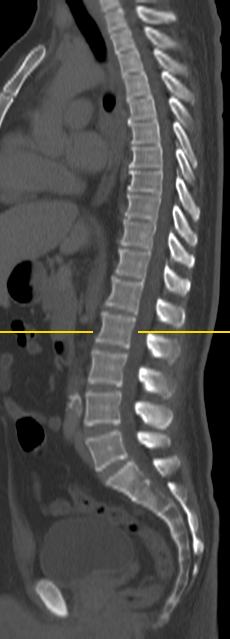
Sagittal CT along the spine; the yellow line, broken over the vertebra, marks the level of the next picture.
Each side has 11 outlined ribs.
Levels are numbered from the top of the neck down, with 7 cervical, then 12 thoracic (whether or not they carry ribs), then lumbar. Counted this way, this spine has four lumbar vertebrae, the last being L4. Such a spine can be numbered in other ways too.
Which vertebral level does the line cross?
The line runs through the body of L1.
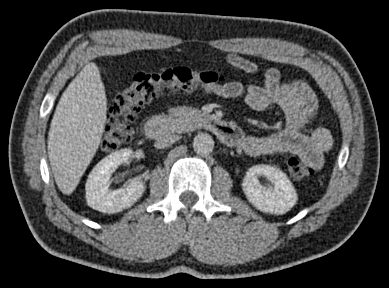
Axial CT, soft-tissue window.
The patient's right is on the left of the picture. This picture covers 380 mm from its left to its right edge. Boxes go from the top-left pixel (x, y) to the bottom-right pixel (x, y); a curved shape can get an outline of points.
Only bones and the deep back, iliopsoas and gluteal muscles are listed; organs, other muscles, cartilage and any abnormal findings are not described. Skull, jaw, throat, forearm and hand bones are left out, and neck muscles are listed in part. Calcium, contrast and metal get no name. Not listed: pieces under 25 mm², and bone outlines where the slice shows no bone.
[{"structure": "L1", "location": "(147, 158) to (229, 221)"}, {"structure": "left rib 10", "location": "(340, 147) to (348, 166)"}, {"structure": "left rib 11", "location": "(287, 208) to (308, 223)"}, {"structure": "right rib 9", "location": "(41, 95) to (52, 115)"}, {"structure": "right rib 10", "location": "(41, 158) to (48, 181)"}, {"structure": "right rib 11", "location": "(82, 219) to (98, 227)"}, {"structure": "left paraspinal muscles", "location": "(193, 212) to (269, 261)"}, {"structure": "right paraspinal muscles", "location": "(104, 215) to (182, 257)"}, {"structure": "left psoas muscle", "location": "(213, 167) to (229, 197)"}, {"structure": "right psoas muscle", "location": "(150, 168) to (163, 197)"}]